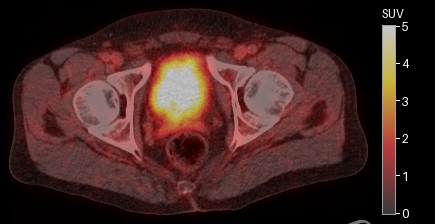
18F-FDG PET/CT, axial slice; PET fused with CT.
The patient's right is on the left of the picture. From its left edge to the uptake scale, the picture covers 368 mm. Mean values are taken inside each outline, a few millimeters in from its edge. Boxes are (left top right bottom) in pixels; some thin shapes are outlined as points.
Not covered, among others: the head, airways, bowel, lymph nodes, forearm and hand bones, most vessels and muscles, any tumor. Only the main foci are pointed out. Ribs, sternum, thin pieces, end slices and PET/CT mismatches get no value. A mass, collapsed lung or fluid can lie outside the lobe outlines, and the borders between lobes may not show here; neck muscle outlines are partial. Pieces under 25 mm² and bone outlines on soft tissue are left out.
The slice passes through the pelvis.
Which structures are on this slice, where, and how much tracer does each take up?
[{"structure": "urinary bladder", "location": "(150 56 209 116)", "uptake": "peak above SUV 5, the top of the scale"}, {"structure": "left femoral artery", "location": "(247 44 257 53)"}, {"structure": "right femoral artery", "location": "(101 52 109 60)"}, {"structure": "left femoral vein", "location": "(233 46 246 59)"}, {"structure": "right femoral vein", "location": "(110 52 123 65)"}, {"structure": "left gluteus maximus", "location": "(207 130 340 197)", "uptake": "SUVmean 0.5"}, {"structure": "right gluteus maximus", "location": "(33 143 166 202)", "uptake": "SUVmean 0.5"}, {"structure": "left gluteus medius", "location": "(304 97 332 134)"}, {"structure": "right gluteus medius", "location": "(21 86 57 140)", "uptake": "SUVmean 0.7"}, {"structure": "left gluteus minimus", "location": "outline 310,78 314,84 311,105 296,126 286,126 287,120 300,106"}, {"structure": "right gluteus minimus", "location": "outline 52,103 57,104 63,116 79,130 82,130 83,134 70,133 61,128 50,113"}, {"structure": "left iliopsoas", "location": "(257 44 294 66)", "uptake": "SUVmean 0.7"}, {"structure": "right iliopsoas", "location": "(66 54 103 73)", "uptake": "SUVmean 0.7"}, {"structure": "left hip bone around the acetabulum", "location": "outline 209,55 221,63 252,67 254,71 237,89 237,100 244,110 277,117 265,131 234,149 230,146 235,131 232,97 230,90 207,68 206,57", "uptake": "SUVmean 0.9"}, {"structure": "right hip bone around the acetabulum", "location": "outline 147,61 151,64 151,73 132,100 132,137 139,149 135,156 95,136 89,129 92,124 106,123 116,114 115,117 119,117 126,106 126,97 115,86 113,89 107,85 107,77 135,69", "uptake": "SUVmean 0.9"}, {"structure": "coccyx or lowest sacrum", "location": "(184 183 188 193)"}, {"structure": "left femur", "location": "(244 70 294 117)", "uptake": "SUVmean 0.4"}, {"structure": "right femur", "location": "(72 80 118 127)", "uptake": "SUVmean 0.5"}]